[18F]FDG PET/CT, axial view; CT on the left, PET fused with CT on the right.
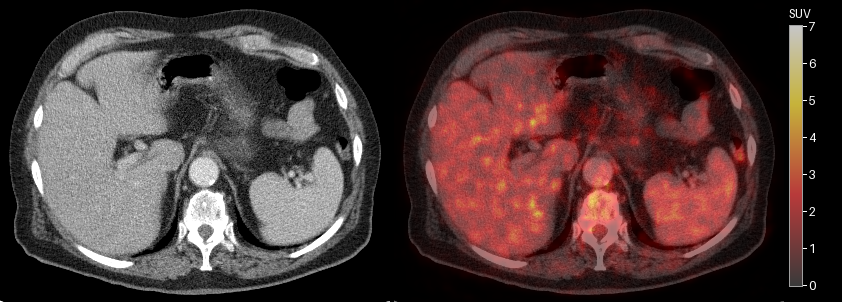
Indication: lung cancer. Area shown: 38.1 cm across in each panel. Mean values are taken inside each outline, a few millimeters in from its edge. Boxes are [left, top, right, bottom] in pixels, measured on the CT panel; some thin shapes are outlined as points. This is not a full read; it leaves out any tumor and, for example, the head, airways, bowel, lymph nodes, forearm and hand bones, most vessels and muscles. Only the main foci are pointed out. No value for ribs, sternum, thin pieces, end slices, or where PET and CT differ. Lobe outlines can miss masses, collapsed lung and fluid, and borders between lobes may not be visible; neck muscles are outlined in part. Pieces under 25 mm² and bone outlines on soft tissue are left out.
The slice passes through the abdomen.
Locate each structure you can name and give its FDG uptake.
Outlined structures:
Liver: [39, 51, 184, 255]; SUVmean 2.0
Left lower lobe: [238, 220, 257, 244]
Right lower lobe: [161, 222, 175, 244]
Spleen: [249, 148, 343, 244]; SUVmean 2.3, above the liver
Stomach: [152, 54, 254, 127] and [222, 139, 249, 159]; SUVmean 0.8, below the liver
Aorta: [189, 157, 218, 185]; SUVmean 2.0, similar to the liver
Inferior vena cava: [161, 160, 177, 171]
Portal and splenic vein: [116, 152, 140, 170] and [296, 179, 300, 185]
Left deep back muscles: [212, 248, 271, 275]; SUVmean 0.9
Right deep back muscles: [144, 246, 200, 276]; SUVmean 0.9
Vertebrae (parts of two levels): [184, 191, 228, 241] and [190, 239, 218, 270] and [225, 243, 232, 250]; SUVmean 2.9
Right ribs: [35, 108, 41, 127] and [32, 162, 43, 195] and [179, 223, 186, 238] and outline 79,246 98,256 118,260 119,262 131,262 132,264 124,267 104,264 82,252
Left ribs: [336, 85, 346, 108] and [353, 137, 360, 165] and outline 339,219 341,219 340,224 325,241 308,252 297,256 289,256 311,245 and [226, 223, 235, 242]